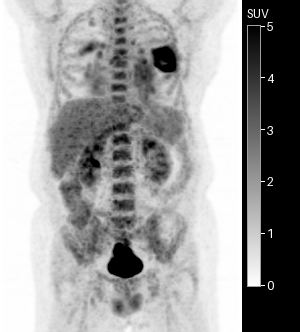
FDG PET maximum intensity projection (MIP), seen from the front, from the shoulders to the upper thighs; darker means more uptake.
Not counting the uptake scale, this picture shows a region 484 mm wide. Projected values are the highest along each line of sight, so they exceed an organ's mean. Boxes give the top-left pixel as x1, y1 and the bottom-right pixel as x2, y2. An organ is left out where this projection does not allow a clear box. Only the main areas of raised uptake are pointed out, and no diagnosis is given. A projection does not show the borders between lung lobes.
Liver x1=48 y1=97 x2=142 y2=186: around SUV 2.8 as projected. Spleen x1=135 y1=98 x2=186 y2=146: around SUV 2.5 as projected. The left kidney is at x1=136 y1=133 x2=173 y2=188, peak above the display maximum of SUV 5. Right kidney x1=72 y1=136 x2=107 y2=194: peak above the display maximum of SUV 5. The bladder is at x1=106 y1=242 x2=143 y2=281, peak above the display maximum of SUV 5.
An area of increased uptake lies in the left lung field, in or next to the upper lobe of the left lung, covering x1=150 y1=44 x2=177 y2=72; peak above the display maximum of SUV 5. There is a focus of increased uptake over the upper lobe of the right lung (SUV up to 4.6 here), at x1=82 y1=44 x2=94 y2=52. There is a focus of increased uptake in the chest, near the midline (SUV up to 4.6 here), at x1=108 y1=55 x2=122 y2=65. A focus of increased uptake lies in the chest, left of the midline, at x1=137 y1=59 x2=147 y2=64; SUV up to 4.6 here. An area of increased uptake lies over the lower lobe of the left lung, covering x1=134 y1=63 x2=153 y2=91; SUV up to 4.4 here.
Further areas of uptake project over the abdomen or pelvis at x1=122 y1=238 x2=128 y2=246; peak above the display maximum of SUV 5.